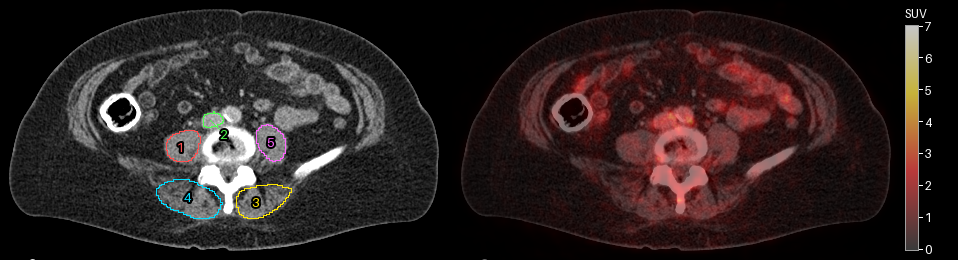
PET/CT with FDG, axial view; CT on the left, PET fused with CT on the right.
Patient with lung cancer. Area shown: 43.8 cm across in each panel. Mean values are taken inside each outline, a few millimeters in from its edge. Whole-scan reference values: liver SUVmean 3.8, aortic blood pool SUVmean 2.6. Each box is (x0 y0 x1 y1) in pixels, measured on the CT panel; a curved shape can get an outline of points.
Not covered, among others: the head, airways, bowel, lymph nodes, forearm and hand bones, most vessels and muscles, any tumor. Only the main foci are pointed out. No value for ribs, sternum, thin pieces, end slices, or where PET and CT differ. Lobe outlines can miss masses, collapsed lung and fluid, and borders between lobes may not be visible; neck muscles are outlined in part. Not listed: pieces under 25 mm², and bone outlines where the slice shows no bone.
Lower abdomen, at the iliac crests.
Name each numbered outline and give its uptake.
1: right psoas muscle, mean SUV 1.0
2: IVC
3: left paraspinal muscles, mean SUV 0.9
4: right paraspinal muscles, mean SUV 0.9
5: left psoas muscle, mean SUV 1.1
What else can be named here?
Left iliac artery: (233 113 238 120)
Right iliac artery: (221 107 232 118)
Left pelvic bone: outline 343,145 345,147 342,152 328,163 310,170 305,177 295,177 295,171 301,165
Vertebrae (parts of two levels): outline 224,128 246,131 254,144 251,155 249,155 246,142 235,133 232,135 219,133 206,152 206,144 210,136 and (198 165 217 183) and (238 165 255 183) and outline 216,171 224,184 231,184 239,173 249,181 232,191 232,207 229,212 224,210 226,193 206,181